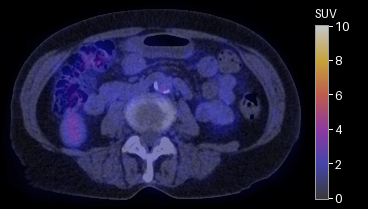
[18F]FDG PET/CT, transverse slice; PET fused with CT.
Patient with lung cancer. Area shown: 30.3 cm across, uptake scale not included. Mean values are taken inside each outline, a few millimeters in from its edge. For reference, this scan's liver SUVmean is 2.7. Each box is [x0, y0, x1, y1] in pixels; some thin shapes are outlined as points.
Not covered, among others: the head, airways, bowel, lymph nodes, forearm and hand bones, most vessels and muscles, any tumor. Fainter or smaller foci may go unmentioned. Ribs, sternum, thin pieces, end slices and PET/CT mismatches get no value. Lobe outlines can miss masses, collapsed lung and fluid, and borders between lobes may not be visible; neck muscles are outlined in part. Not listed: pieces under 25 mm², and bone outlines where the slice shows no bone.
Abdominal level.
Structures:
Right kidney: [60, 114, 86, 144]; SUVmean 2.7, similar to the liver
Stomach: [127, 33, 193, 56]; SUVmean 0.8, well below the liver
Aorta: [153, 74, 170, 92]; SUVmean 2.1, below the liver
Left deep back muscles: [157, 148, 215, 184]; SUVmean 0.9
Right deep back muscles: [82, 151, 141, 186]; SUVmean 0.9
Left psoas: [179, 103, 196, 135]; SUVmean 1.1
Right psoas: [101, 100, 123, 135]; SUVmean 1.2
Vertebrae (parts of two levels): [161, 103, 172, 119] and [122, 136, 138, 152] and [161, 137, 175, 153] and outline 134,143 138,143 143,148 145,156 152,154 154,148 161,143 164,143 169,151 169,153 161,153 152,160 150,164 152,178 149,181 144,178 148,160 128,150